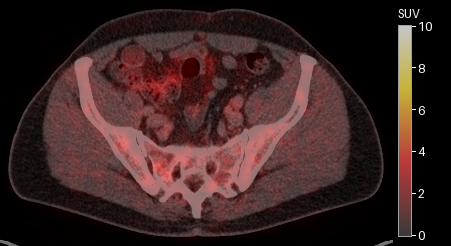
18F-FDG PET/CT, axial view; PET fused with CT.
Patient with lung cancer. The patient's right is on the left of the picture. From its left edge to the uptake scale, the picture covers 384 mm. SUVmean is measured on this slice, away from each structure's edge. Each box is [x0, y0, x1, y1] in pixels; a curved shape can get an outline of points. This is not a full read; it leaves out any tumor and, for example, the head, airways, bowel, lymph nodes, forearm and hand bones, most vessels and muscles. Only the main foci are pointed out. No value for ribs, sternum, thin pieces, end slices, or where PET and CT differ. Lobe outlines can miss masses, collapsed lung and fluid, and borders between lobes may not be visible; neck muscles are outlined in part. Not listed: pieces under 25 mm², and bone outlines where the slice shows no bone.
The slice passes through the pelvis.
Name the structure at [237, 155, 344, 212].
Left gluteus maximus, SUVmean 0.8.
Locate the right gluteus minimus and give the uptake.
Outline 71,75 75,78 76,98 82,114 98,131 101,140 88,134 69,115 65,98 66,79; SUVmean 1.2.
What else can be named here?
Left ilium: outline 302,55 315,59 304,112 278,139 249,186 242,191 237,178 245,157 248,131 256,125 278,121 290,109 303,80; SUVmean 1.9
Left iliopsoas: [245, 62, 302, 123]; SUVmean 1.1
Right iliac artery: [143, 105, 153, 114]
Sacrum: [137, 133, 247, 217]; SUVmean 2.0
Right gluteus maximus: outline 51,151 129,179 149,196 155,211 146,214 69,183 51,164; SUVmean 1.0
Left gluteus medius: outline 327,82 335,85 342,102 346,122 342,143 319,154 268,166 273,156 317,117 322,109; SUVmean 1.1
Right iliac vein: [146, 115, 164, 126]
Right iliopsoas: [91, 75, 142, 124]; SUVmean 1.1
Left gluteus minimus: outline 316,68 326,81 318,112 307,126 287,137 290,128 307,109 311,73; SUVmean 1.2
Left iliac artery: [233, 96, 242, 107]
Right gluteus medius: [43, 90, 118, 164]; SUVmean 1.0
Left iliac vein: [228, 110, 242, 126]
Right ilium: outline 80,58 92,61 87,78 96,109 116,127 130,127 136,131 136,144 153,179 152,192 143,189 114,154 99,128 83,112 74,66; SUVmean 1.9
Left deep back muscles: [206, 198, 227, 217]; SUVmean 1.1
Right deep back muscles: [163, 196, 189, 217]; SUVmean 1.0